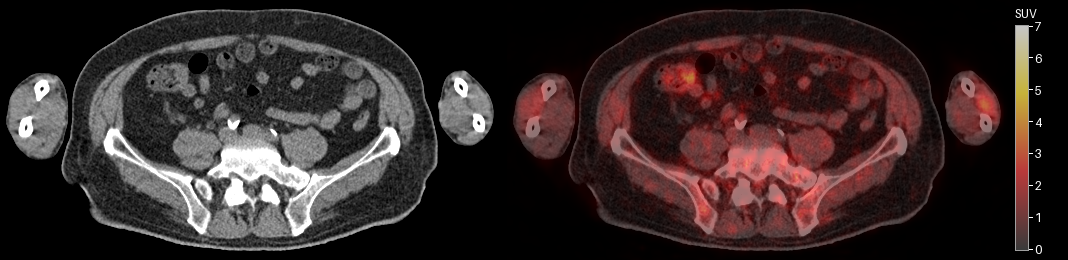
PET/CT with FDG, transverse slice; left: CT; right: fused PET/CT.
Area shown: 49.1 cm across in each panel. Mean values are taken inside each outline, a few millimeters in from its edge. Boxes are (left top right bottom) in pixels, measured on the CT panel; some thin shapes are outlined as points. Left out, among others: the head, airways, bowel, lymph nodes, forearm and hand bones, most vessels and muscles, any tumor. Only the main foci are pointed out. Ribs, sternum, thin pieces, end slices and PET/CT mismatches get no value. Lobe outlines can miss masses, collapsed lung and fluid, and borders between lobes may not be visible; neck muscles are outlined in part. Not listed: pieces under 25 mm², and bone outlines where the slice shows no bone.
Pelvic level.
Outlined structures:
- Left iliac artery: (266 128 279 141)
- Right iliac artery: (228 115 239 127)
- Left iliac vein: (243 124 267 140); SUVmean 1.0
- Right common iliac vein: (218 127 233 140)
- Left deep back muscles: (257 205 285 235); SUVmean 0.9
- Right deep back muscles: (211 205 247 235); SUVmean 1.1
- Right gluteus maximus: (167 215 176 220)
- Left gluteus medius: outline 380,156 387,156 388,164 374,183 331,208 315,209 315,202 331,185; SUVmean 1.1
- Right gluteus medius: outline 115,159 122,159 170,184 182,196 185,209 178,211 124,180 115,169; SUVmean 0.9
- Left psoas: (283 130 323 164); SUVmean 1.3
- Left iliacus: outline 363,147 367,147 367,149 345,166 322,174 317,172 318,168 336,164
- Right psoas: (175 130 217 166); SUVmean 1.2
- Right iliacus: (155 164 182 172)
- Left ilium: outline 386,127 393,127 399,138 396,154 386,152 324,186 314,196 308,210 311,223 299,234 292,234 291,222 284,214 289,199 308,186 312,175 336,175 350,167 374,146; SUVmean 1.6
- Right ilium: outline 111,127 119,130 126,144 147,164 164,172 190,176 191,189 210,213 205,232 200,234 189,223 188,202 174,184 133,161 106,151 104,138; SUVmean 1.5
- Sacrum: (289 168 308 189) and (195 179 213 200); SUVmean 1.6
- Vertebra: (209 148 292 184) and (225 178 245 205) and (263 192 270 200); SUVmean 1.9